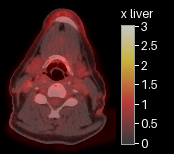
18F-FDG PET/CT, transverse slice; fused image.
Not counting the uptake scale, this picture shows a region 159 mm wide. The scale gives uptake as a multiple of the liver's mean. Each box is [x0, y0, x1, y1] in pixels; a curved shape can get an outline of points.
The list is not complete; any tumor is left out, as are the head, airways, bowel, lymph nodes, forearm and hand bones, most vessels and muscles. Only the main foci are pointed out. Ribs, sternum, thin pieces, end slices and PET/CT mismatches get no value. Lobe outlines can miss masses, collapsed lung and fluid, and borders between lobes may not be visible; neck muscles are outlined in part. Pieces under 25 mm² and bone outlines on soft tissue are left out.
Level of the middle cervical spine.
[{"structure": "cervical vertebrae (parts of two levels)", "location": "[49, 84, 65, 97] and [35, 94, 45, 100] and [64, 99, 76, 105] and [36, 100, 45, 103] and [48, 108, 59, 117]", "uptake": "mean uptake 0.7 times the liver's"}]